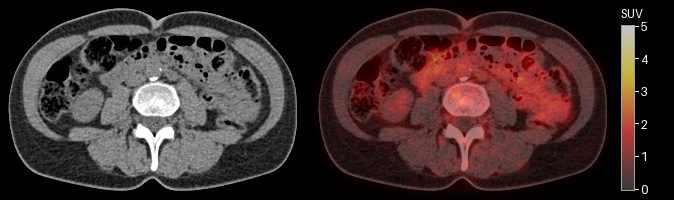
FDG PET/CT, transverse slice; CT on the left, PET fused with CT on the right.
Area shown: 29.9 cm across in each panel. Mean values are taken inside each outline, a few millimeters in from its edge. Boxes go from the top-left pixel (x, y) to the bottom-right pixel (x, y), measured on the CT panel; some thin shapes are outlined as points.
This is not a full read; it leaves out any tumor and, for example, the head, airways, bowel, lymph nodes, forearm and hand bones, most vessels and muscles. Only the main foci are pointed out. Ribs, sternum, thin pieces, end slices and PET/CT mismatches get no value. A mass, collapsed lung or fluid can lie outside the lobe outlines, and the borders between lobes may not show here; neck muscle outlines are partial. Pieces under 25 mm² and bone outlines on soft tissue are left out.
The slice passes through the abdomen.
On this slice:
Right kidney: (72, 89) to (102, 120)
Aorta: (145, 64) to (160, 77)
Inferior vena cava: (128, 74) to (144, 85)
Left deep back muscles: (161, 134) to (217, 174); SUVmean about 0.6
Right deep back muscles: (91, 135) to (147, 173); SUVmean about 0.6
Left psoas: (178, 83) to (205, 123); SUVmean about 0.6
Right psoas: (101, 86) to (128, 122); SUVmean about 0.6
Vertebra: (132, 83) to (179, 116) and outline (138, 126) (147, 129) (154, 138) (161, 129) (170, 128) (173, 131) (173, 136) (165, 137) (157, 146) (157, 164) (154, 170) (151, 146) (144, 137) (135, 134); SUVmean about 1.4